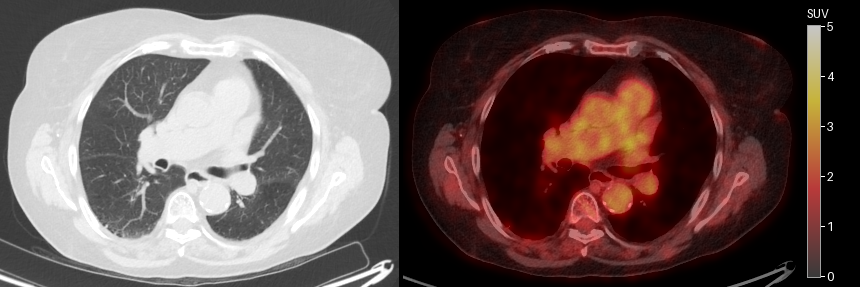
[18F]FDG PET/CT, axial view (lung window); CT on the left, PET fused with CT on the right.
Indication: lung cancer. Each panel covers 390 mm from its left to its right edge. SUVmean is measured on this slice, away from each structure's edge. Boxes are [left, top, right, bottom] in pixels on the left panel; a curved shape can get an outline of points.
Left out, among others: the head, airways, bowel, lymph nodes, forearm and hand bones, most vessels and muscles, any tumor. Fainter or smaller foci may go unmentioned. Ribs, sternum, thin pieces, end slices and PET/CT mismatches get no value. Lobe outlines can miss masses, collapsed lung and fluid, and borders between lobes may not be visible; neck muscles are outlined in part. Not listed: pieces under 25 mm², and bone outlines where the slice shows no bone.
Thoracic level.
Anatomy and uptake:
Left lower lobe: [206, 179, 296, 241]; SUVmean about 0.6
Right lower lobe: [79, 154, 184, 240]; SUVmean about 0.6
Right middle lobe: [100, 133, 139, 157]
Left upper lobe: [243, 59, 312, 184]; SUVmean about 0.5
Right upper lobe: [79, 53, 209, 158]; SUVmean about 0.5
Aorta: [179, 94, 213, 126] and [199, 184, 229, 213]; SUVmean about 2.5
Pulmonary artery: outline 230,77 242,80 248,93 246,107 227,137 193,158 171,159 156,153 154,143 159,138 202,129 211,123 215,116 214,88 and [234, 175, 253, 193]; SUVmean about 2.5
Left deep back muscles: [187, 239, 218, 256]; SUVmean about 0.9
Right deep back muscles: [147, 240, 176, 258]; SUVmean about 1.2
Left scapula: outline 337,172 344,174 344,178 328,191 324,201 316,210 293,230 296,222 306,216 323,197 333,175
Right scapula: [42, 157, 75, 208]
Sternum: [185, 42, 226, 55]
Vertebrae (parts of two levels): [167, 192, 196, 223] and [165, 230, 200, 242] and [179, 246, 183, 255]; SUVmean about 1.8
Right ribs: [118, 50, 138, 64] and [77, 96, 90, 122] and [69, 147, 76, 177] and [80, 199, 108, 238]
Left ribs: [269, 60, 287, 78] and [309, 108, 319, 136] and [310, 154, 318, 178] and [283, 191, 304, 224] and [201, 227, 224, 245]